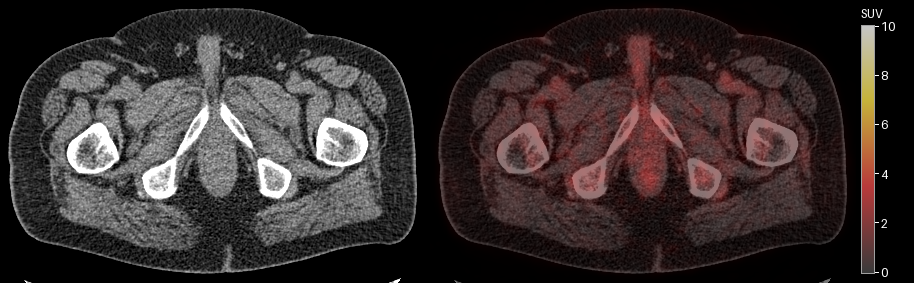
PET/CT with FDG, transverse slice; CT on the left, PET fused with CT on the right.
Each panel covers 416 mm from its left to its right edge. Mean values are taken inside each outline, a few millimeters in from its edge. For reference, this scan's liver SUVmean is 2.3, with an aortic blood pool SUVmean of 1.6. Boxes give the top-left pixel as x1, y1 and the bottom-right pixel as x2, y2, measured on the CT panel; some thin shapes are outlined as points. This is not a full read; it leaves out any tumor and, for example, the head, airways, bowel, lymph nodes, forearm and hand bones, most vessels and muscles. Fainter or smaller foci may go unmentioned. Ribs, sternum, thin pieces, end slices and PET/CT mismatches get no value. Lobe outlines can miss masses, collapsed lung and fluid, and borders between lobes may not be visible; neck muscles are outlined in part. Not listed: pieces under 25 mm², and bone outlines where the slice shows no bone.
Pelvis.
On this slice:
Left gluteus maximus: x1=257 y1=172 x2=376 y2=242; SUVmean 0.4
Right gluteus maximus: x1=59 y1=179 x2=195 y2=248; SUVmean 0.5
Left iliopsoas: x1=308 y1=95 x2=329 y2=121; SUVmean 0.9
Right iliopsoas: x1=97 y1=105 x2=116 y2=127; SUVmean 1.0
Left ischium: x1=256 y1=157 x2=290 y2=198; SUVmean 1.4
Left pubic bone: outline 222,102 243,126 253,150 245,147 234,136 220,116 219,108; SUVmean 1.7
Right ischium and pubic bone: outline 205,106 207,119 203,128 176,162 175,191 167,198 148,195 142,179 145,172 176,156 191,123; SUVmean 1.4
Left femur: x1=316 y1=118 x2=368 y2=167; SUVmean 1.0
Right femur: x1=67 y1=123 x2=117 y2=173; SUVmean 0.9